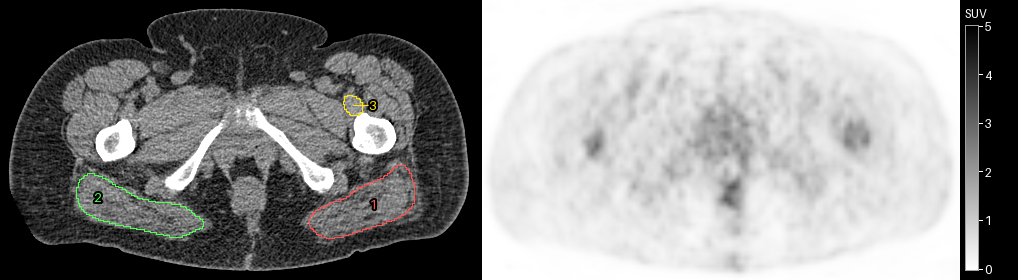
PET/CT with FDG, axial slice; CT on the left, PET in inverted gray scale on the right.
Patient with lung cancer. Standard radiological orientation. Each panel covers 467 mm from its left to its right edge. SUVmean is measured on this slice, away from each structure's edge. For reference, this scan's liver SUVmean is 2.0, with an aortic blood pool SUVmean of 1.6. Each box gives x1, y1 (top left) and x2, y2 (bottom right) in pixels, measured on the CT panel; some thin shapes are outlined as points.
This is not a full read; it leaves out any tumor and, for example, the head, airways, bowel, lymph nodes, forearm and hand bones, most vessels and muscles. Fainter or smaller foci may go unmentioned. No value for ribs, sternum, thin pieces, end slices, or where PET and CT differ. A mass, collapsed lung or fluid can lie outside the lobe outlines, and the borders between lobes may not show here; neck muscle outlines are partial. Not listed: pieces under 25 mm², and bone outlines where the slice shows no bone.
The slice passes through the pelvis.
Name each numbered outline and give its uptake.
1: left gluteus maximus, mean SUV 0.5
2: right gluteus maximus, mean SUV 0.5
3: left iliopsoas muscle, mean SUV 0.9
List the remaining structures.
Right iliopsoas muscle: x1=126 y1=109 x2=132 y2=117
Left ischium and pubis: outline 247,104 257,107 266,121 280,130 301,155 331,170 332,183 328,189 318,191 309,186 278,142 247,118; mean SUV 1.2
Right ischiopubic ramus and ischium: outline 220,124 222,128 203,153 191,180 182,189 170,189 166,179 195,154 207,133; mean SUV 1.2
Left femur: x1=353 y1=113 x2=395 y2=153; mean SUV 1.7
Right femur: x1=96 y1=119 x2=134 y2=160; mean SUV 1.6